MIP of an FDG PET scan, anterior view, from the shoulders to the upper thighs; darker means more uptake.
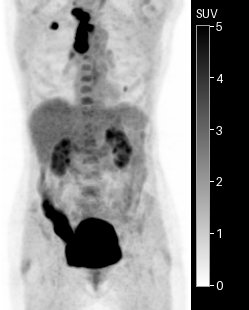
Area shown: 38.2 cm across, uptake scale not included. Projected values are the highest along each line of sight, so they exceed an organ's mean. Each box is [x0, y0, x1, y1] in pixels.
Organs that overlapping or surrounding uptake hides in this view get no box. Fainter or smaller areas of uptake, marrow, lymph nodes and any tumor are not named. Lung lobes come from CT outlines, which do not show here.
Liver, [26, 97, 131, 169], around SUV 2.7 as projected. Spleen [108, 101, 149, 132]: around SUV 2.1 as projected. The left kidney is at [101, 122, 137, 172], peak above the display maximum of SUV 5. Right kidney, [45, 135, 75, 178], peak above the display maximum of SUV 5. Bladder [57, 216, 122, 270]: peak above the display maximum of SUV 5.
Increased uptake in the chest, right of the midline covers [70, 6, 94, 54] (peak above the display maximum of SUV 5). There is a focus of increased uptake in the right lung field, in or next to the upper lobe of the right lung (peak above the display maximum of SUV 5), at [49, 21, 58, 30].
Further areas of uptake project over the abdomen or pelvis at [41, 198, 68, 235]; peak above the display maximum of SUV 5.